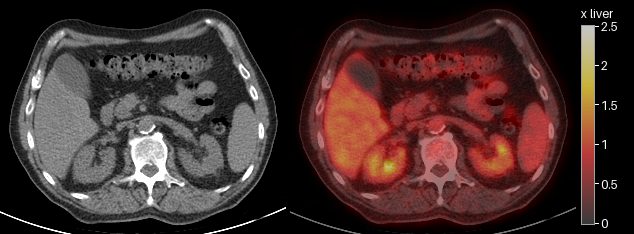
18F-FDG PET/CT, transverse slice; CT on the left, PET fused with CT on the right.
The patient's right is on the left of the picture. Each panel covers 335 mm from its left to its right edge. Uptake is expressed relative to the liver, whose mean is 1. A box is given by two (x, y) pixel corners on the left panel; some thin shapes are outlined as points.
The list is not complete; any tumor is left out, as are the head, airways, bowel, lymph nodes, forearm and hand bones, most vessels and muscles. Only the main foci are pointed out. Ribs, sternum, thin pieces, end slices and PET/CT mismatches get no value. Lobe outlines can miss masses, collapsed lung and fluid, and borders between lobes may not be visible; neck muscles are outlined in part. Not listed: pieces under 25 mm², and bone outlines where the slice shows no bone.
The slice passes through the abdomen.
Anatomy and uptake:
- Gallbladder: (55, 56)-(89, 98); about 0.2 x liver
- Left kidney: (179, 134)-(223, 176); about 1.2 x liver
- Right kidney: (73, 146)-(115, 182); about 1.2 x liver
- Liver: (34, 64)-(98, 178); mean uptake on this slice 1.1 times the whole liver's mean
- Pancreas: (115, 93)-(137, 118); about 0.7 x liver
- Spleen: (228, 102)-(257, 171); about 0.8 x liver
- Aorta: (137, 116)-(154, 132)
- IVC: (116, 122)-(125, 128)
- Portal or splenic vein: (131, 101)-(138, 105)
- Left paraspinal muscles: (155, 186)-(211, 211); about 0.3 x liver
- Right paraspinal muscles: (90, 187)-(145, 211); about 0.3 x liver
- Right psoas muscle: (125, 160)-(129, 169)
- Vertebra: outline (140, 138) (163, 142) (166, 148) (164, 168) (172, 178) (183, 183) (180, 185) (171, 182) (168, 185) (163, 180) (156, 180) (151, 186) (149, 203) (148, 187) (143, 181) (122, 181) (136, 171) (131, 151); about 0.7 x liver
- Right ribs: (26, 100)-(32, 113) and (28, 132)-(32, 147) and (43, 172)-(53, 184) and (71, 193)-(87, 198)
- Left ribs: (239, 64)-(249, 78) and (250, 87)-(257, 99) and (259, 124)-(263, 137) and (243, 165)-(252, 179) and (216, 186)-(229, 192)